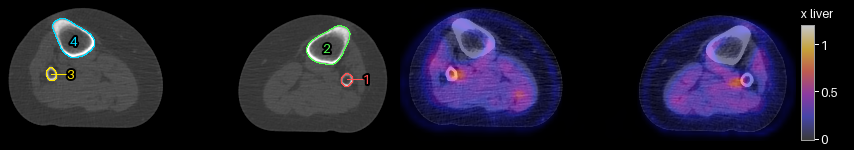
PET/CT with FDG, axial slice (bone window); CT on the left, PET fused with CT on the right.
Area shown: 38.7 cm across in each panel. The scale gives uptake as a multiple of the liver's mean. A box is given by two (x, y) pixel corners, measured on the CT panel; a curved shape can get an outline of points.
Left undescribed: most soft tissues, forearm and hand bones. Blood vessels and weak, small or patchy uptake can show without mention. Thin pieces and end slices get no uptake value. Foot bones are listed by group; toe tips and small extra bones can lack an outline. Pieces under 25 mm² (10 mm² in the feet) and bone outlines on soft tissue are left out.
Lower legs.
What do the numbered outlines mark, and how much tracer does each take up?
1: left fibula
2: left tibia, mean uptake 0.1 times the liver's
3: right fibula
4: right tibia, mean uptake 0.2 times the liver's